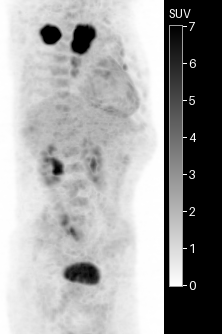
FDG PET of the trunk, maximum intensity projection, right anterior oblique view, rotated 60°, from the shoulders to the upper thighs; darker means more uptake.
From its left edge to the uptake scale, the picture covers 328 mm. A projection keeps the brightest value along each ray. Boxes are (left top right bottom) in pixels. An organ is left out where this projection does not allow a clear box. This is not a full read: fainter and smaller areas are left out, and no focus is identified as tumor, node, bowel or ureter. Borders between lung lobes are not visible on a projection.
Visible uptake, head to foot:
Liver: (23 92 136 169); projected value about SUV 2.0
Left kidney: (73 135 108 193); peak SUV 5.1 in this picture
Right kidney: (37 137 69 190); peak above SUV 7, the top of the scale
Urinary bladder: (60 257 102 291); peak above SUV 7, the top of the scale
A focus of increased uptake lies in the right lung field, in or next to the right upper lobe, at (37 23 63 45); peak above SUV 7, the top of the scale. An area of increased uptake lies in the chest, right of the midline, covering (69 21 98 57); peak above SUV 7, the top of the scale. Focal uptake in the chest, near the midline, at (69 56 82 78): peak SUV 4.4 in this picture. Focal uptake in the chest, left of the midline, at (122 63 127 70): peak SUV 3.5 in this picture.
Further increased uptake at (69 227 76 237) (peak SUV 5.3 in this picture) lies outside the named organs, though on this projection it may overlap them.